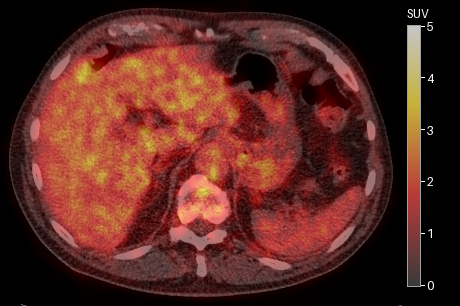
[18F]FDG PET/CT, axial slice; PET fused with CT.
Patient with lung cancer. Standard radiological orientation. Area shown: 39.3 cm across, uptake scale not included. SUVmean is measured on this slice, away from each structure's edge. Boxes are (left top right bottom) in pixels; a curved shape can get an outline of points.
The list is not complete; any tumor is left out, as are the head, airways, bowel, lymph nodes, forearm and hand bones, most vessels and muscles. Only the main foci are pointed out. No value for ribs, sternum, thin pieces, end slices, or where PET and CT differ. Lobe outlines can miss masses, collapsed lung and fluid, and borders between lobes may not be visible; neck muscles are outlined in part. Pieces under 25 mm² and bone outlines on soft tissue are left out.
Abdomen.
Right adrenal gland at (150 156 165 186). Liver (38 44 237 248): SUVmean 2.2. Spleen (250 187 362 255): SUVmean 1.6, below the liver. The stomach is at (219 52 302 189), SUVmean 1.2, below the liver. Aorta (195 145 228 178): SUVmean 2.2, similar to the liver. The inferior vena cava is at (156 138 178 154), SUVmean 2.2, similar to the liver. Portal and splenic vein at (287 198 305 212) and (144 115 155 126). The left deep back muscles are at (207 247 265 281), SUVmean 0.6. Right deep back muscles, (122 247 192 277), SUVmean 0.6. Vertebrae (parts of two levels) (178 179 228 223) and (170 229 226 249) and (196 256 205 275): SUVmean 2.0. The right ribs are at (52 55 69 78) and (30 118 38 138) and (33 162 40 188) and (52 221 74 245) and (113 245 151 258). The left ribs are at (337 65 357 89) and (367 121 374 138) and (366 170 374 194) and (330 227 354 249) and (261 258 291 269).